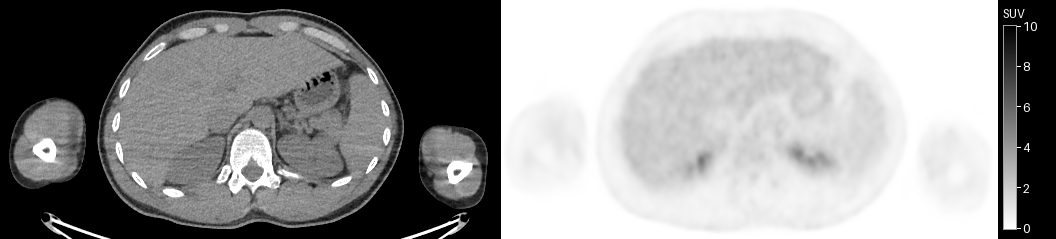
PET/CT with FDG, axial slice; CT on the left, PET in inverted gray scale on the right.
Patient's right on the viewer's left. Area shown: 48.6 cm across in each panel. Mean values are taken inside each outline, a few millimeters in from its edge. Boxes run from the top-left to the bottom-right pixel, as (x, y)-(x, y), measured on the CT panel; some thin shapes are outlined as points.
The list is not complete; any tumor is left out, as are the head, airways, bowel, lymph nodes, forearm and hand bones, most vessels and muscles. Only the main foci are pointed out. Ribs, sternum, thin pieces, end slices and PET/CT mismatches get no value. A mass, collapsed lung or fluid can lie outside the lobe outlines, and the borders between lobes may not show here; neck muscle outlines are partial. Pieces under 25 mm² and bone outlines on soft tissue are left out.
Abdominal level.
Structures:
- Left adrenal gland: (279, 116)-(290, 129)
- Left kidney: (283, 135)-(339, 171); SUVmean 3.1
- Right kidney: (171, 138)-(224, 180); SUVmean 2.8
- Liver: (120, 35)-(339, 186); SUVmean 2.0
- Pancreas: (311, 115)-(338, 128)
- Spleen: (328, 73)-(383, 172); SUVmean 1.5
- Stomach: (294, 70)-(339, 115); SUVmean 1.7
- Aorta: (251, 107)-(273, 128); SUVmean 1.5
- Inferior vena cava: (210, 112)-(236, 131); SUVmean 1.2
- Left deep back muscles: (258, 182)-(336, 216); SUVmean 0.5
- Right deep back muscles: (177, 187)-(248, 217); SUVmean 0.5
- Left humerus: (447, 161)-(471, 183); SUVmean 0.3
- Right humerus: (33, 138)-(55, 161); SUVmean 0.4
- Vertebra: (229, 130)-(279, 192); SUVmean 1.6
- Right ribs: (144, 46)-(161, 60) and (119, 80)-(128, 97) and (113, 114)-(118, 131) and (116, 144)-(122, 162) and (217, 166)-(229, 181) and (133, 173)-(145, 187) and (164, 190)-(181, 196)
- Left ribs: (368, 70)-(377, 83) and (382, 102)-(388, 115) and (383, 129)-(389, 144) and (367, 158)-(376, 172) and (279, 170)-(297, 176) and (332, 178)-(350, 186)
On PET there is increased uptake at (293, 150)-(301, 158), in or next to the left kidney (peak SUV 4.9 in this picture). On PET there is increased uptake at (197, 155)-(204, 167), in or next to the right kidney (peak SUV 5.4 in this picture).